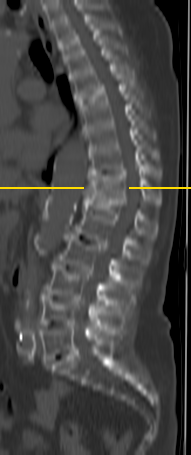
The yellow line on this side view shows where the following axial slice lies.
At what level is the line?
The line crosses the T11 vertebral body.
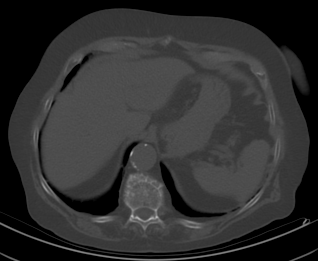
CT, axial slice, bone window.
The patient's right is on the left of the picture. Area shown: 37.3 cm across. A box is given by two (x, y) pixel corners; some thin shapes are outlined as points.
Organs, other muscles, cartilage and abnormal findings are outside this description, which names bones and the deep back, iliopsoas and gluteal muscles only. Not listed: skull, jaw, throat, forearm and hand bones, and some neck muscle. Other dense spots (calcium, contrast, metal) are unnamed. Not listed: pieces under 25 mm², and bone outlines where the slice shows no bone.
| Structure | Location |
|---|---|
| T11 vertebra | (126, 174)-(164, 229) |
| left deep back muscles | (149, 226)-(189, 238) |
| right deep back muscles | (85, 223)-(139, 237) |
| right ribs | (64, 60)-(76, 73) and (44, 93)-(53, 112) and (34, 124)-(38, 148) and (38, 172)-(58, 201) and (92, 216)-(113, 222) |
| left ribs | (255, 72)-(266, 85) and (269, 105)-(274, 123) and (274, 140)-(279, 162) and (237, 191)-(261, 214) and (178, 220)-(201, 228) |